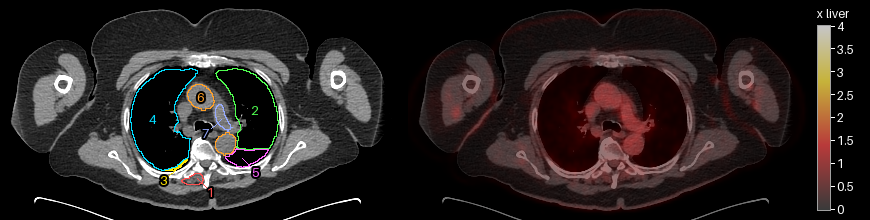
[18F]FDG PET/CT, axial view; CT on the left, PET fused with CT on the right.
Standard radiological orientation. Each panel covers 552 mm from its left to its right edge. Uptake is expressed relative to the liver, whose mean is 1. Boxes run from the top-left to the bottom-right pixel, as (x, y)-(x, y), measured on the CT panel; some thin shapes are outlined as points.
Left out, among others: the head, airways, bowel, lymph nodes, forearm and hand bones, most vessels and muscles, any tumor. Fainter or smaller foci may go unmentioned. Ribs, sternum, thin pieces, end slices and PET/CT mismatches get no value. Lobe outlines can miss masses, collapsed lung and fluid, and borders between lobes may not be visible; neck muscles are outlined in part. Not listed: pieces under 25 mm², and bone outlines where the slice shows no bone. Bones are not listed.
Chest.
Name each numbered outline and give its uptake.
1: right deep back muscles, mean uptake 0.4 times the liver's
2: left upper lobe, mean uptake 0.3 times the liver's
3: right lower lobe
4: right upper lobe, mean uptake 0.3 times the liver's
5: left lower lobe, mean uptake 0.3 times the liver's
6: aorta, mean uptake 0.9 times the liver's
7: pulmonary artery, mean uptake 1.0 times the liver's
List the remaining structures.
Left deep back muscles: (211, 172)-(232, 182); mean uptake 0.4 times the liver's